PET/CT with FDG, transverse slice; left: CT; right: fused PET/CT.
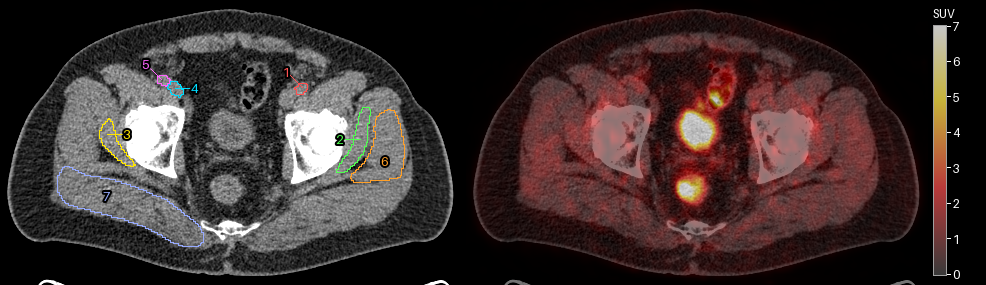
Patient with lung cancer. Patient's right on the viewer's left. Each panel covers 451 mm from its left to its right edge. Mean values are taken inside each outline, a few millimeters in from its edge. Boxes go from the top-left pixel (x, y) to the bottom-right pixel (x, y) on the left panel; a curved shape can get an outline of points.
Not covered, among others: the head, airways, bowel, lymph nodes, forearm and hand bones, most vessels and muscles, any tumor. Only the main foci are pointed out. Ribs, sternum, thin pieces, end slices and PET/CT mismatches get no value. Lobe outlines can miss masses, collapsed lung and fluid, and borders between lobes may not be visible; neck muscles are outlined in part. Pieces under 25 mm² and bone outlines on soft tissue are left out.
Pelvis.
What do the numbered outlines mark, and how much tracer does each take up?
1: left external iliac or femoral artery
2: left gluteus minimus, SUVmean 1.2
3: right gluteus minimus, SUVmean 1.4
4: right external iliac or femoral vein
5: right external iliac or femoral artery
6: left gluteus medius, SUVmean 1.2
7: right gluteus maximus, SUVmean 0.8
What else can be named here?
Urinary bladder: (209, 109) to (254, 148); peak above SUV 7, the top of the scale
Left external iliac or femoral vein: (279, 89) to (295, 108); SUVmean 1.4
Left gluteus maximus: (251, 176) to (406, 249); SUVmean 0.8
Right gluteus medius: (57, 96) to (104, 172); SUVmean 1.1
Left iliopsoas: (298, 77) to (357, 111); SUVmean 1.0
Right iliopsoas: (117, 72) to (170, 103); SUVmean 1.1
Left ilium and acetabulum: (285, 109) to (344, 183); SUVmean 0.9
Right ilium and acetabulum: (125, 104) to (184, 177); SUVmean 0.8
Sacrum: (201, 221) to (258, 239); SUVmean 0.5
Left femur: (310, 127) to (338, 153); SUVmean 0.9
Right femur: (124, 120) to (160, 150); SUVmean 0.9
There is increased uptake outside the named organs at (211, 180) to (234, 200) (peak above SUV 7, the top of the scale). Uptake is also increased at (244, 92) to (256, 106) (peak above SUV 7, the top of the scale).